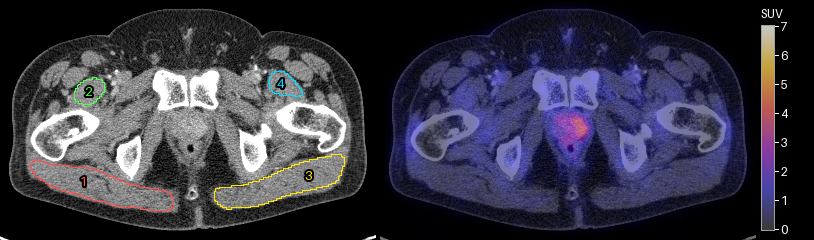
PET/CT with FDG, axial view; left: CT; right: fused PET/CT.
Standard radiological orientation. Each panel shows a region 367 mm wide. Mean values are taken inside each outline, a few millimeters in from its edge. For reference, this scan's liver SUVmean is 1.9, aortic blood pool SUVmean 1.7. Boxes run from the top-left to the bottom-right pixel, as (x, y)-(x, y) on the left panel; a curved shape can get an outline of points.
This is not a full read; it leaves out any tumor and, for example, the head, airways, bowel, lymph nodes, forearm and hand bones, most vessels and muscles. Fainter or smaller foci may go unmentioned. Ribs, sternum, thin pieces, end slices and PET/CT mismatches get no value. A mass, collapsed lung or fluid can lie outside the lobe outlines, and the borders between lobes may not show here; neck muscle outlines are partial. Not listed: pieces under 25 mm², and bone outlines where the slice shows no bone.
The slice passes through the pelvis.
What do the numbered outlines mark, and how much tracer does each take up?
1: right gluteus maximus, SUVmean 0.6
2: right iliopsoas, SUVmean 1.0
3: left gluteus maximus, SUVmean 0.6
4: left iliopsoas, SUVmean 0.8
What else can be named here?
Right femoral vein: (120, 73)-(127, 78)
Left pubic bone: (189, 71)-(218, 109); SUVmean 1.2
Left ischium: (240, 131)-(265, 172); SUVmean 0.9
Right pubic bone: (152, 70)-(187, 110); SUVmean 1.2
Right ischium: (117, 137)-(141, 180); SUVmean 1.1
Coccyx or lowest sacrum: (188, 187)-(196, 198)
Left femur: (275, 102)-(345, 151) and (262, 123)-(270, 132); SUVmean 0.5
Right femur: (31, 109)-(100, 160); SUVmean 0.5